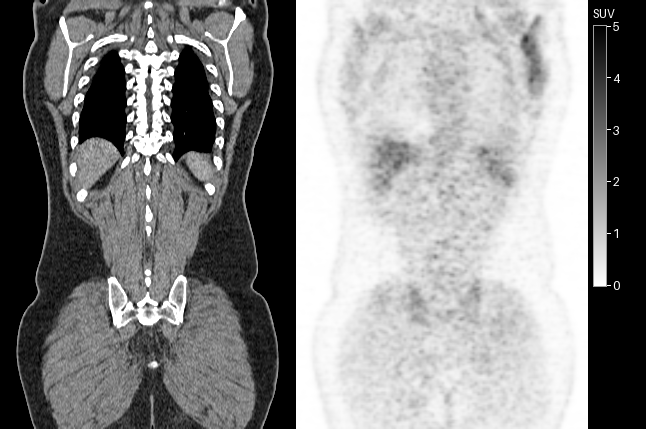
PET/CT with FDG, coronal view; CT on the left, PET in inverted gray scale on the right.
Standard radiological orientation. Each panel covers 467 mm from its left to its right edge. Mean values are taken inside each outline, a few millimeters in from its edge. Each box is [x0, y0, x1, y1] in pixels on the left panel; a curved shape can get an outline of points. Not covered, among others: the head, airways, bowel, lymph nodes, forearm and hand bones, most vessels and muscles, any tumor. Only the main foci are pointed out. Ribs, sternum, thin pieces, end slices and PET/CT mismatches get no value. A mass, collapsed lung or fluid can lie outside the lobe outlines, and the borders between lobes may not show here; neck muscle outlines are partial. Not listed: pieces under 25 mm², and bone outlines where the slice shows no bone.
The plane lies in the back part of the trunk.
[{"structure": "liver", "location": "[76, 139, 118, 188]", "uptake": "SUVmean about 2.2"}, {"structure": "left lower lobe", "location": "[171, 49, 215, 160]", "uptake": "SUVmean about 0.8"}, {"structure": "right lower lobe", "location": "[79, 54, 125, 154]", "uptake": "SUVmean about 0.6"}, {"structure": "right upper lobe", "location": "[102, 52, 112, 61]"}, {"structure": "spleen", "location": "[186, 154, 211, 179]", "uptake": "SUVmean about 2.1"}, {"structure": "left deep back muscles", "location": "[151, 163, 197, 301] and [153, 7, 173, 51]", "uptake": "SUVmean about 0.9"}, {"structure": "right deep back muscles", "location": "[95, 163, 143, 301] and [124, 13, 147, 51]", "uptake": "SUVmean about 0.9"}, {"structure": "left gluteus maximus", "location": "[165, 281, 248, 428]", "uptake": "SUVmean about 0.8"}, {"structure": "right gluteus maximus", "location": "[49, 279, 138, 428]", "uptake": "SUVmean about 0.7"}, {"structure": "left ilium", "location": "[169, 275, 185, 321]", "uptake": "SUVmean about 1.6"}, {"structure": "right ilium", "location": "[108, 277, 126, 321]", "uptake": "SUVmean about 1.7"}, {"structure": "sacrum and coccyx", "location": "[117, 292, 178, 325] and [145, 277, 150, 286] and [150, 362, 156, 366]", "uptake": "SUVmean about 1.4"}, {"structure": "left scapula", "location": "outline 237,7 242,11 244,18 234,28 226,41 226,51 232,75 231,93 229,93 230,73 224,47 220,42 205,34 207,32 214,36 215,39 226,39 233,25", "uptake": "SUVmean about 1.3"}, {"structure": "right scapula", "location": "outline 61,17 64,19 68,38 73,43 76,41 79,43 89,34 92,36 85,42 76,44 72,49 64,95 63,86 69,47 60,27"}, {"structure": "vertebrae (parts of 15 levels)", "location": "[144, 2, 151, 8] and [148, 15, 150, 23] and [148, 28, 153, 36] and [168, 37, 172, 42] and [145, 41, 156, 51] and [129, 51, 171, 68] and [131, 69, 147, 83] and [150, 69, 168, 83] and [132, 84, 144, 98] and [151, 84, 163, 98] and [132, 97, 144, 115] and [152, 97, 162, 110] and [134, 112, 147, 134] and [152, 112, 162, 134] and [130, 133, 165, 154] and [131, 154, 138, 162] and [157, 154, 165, 162] and [144, 159, 149, 173] and [145, 185, 149, 198] and [145, 206, 151, 220] and [146, 227, 149, 231] and [145, 270, 148, 273]", "uptake": "SUVmean about 1.3"}, {"structure": "right ribs", "location": "outline 118,34 125,38 122,40 114,40 113,42 105,42 92,51 93,45 100,39 109,36 117,36 and [118, 49, 128, 59] and [85, 58, 96, 68] and [125, 64, 132, 72] and [79, 77, 87, 87] and [126, 79, 134, 89] and [74, 94, 83, 106] and [127, 96, 134, 106] and [73, 112, 78, 126] and [127, 112, 133, 121] and [126, 131, 132, 140] and [71, 137, 76, 147] and [121, 157, 128, 168] and [71, 163, 75, 175] and [77, 189, 86, 199]"}, {"structure": "left ribs", "location": "outline 176,36 188,37 198,43 202,43 209,51 209,55 192,44 177,42 175,40 and [171, 51, 178, 59] and [206, 66, 216, 76] and [166, 66, 173, 74] and [164, 79, 170, 89] and [210, 84, 219, 95] and [163, 96, 169, 104] and [213, 101, 222, 111] and [162, 111, 168, 121] and [216, 118, 223, 128] and [165, 131, 172, 140] and [215, 137, 222, 149] and [165, 154, 173, 164] and [213, 157, 220, 168] and [205, 184, 213, 194]"}]
There is a focus of increased uptake at the level of the chest, 13 cm left of the midline, next to the left scapula (peak SUV 4.0 in this picture), at [229, 36, 231, 42].